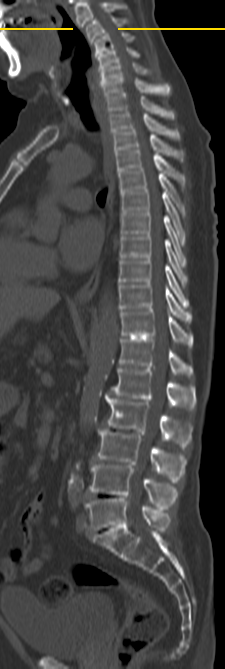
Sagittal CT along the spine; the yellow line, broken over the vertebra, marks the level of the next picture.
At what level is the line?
The line runs through the body of C3.
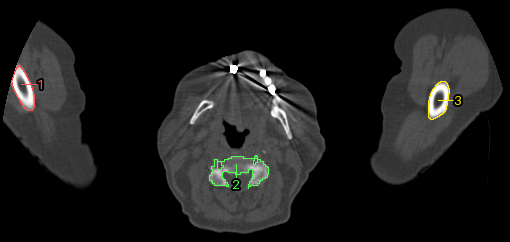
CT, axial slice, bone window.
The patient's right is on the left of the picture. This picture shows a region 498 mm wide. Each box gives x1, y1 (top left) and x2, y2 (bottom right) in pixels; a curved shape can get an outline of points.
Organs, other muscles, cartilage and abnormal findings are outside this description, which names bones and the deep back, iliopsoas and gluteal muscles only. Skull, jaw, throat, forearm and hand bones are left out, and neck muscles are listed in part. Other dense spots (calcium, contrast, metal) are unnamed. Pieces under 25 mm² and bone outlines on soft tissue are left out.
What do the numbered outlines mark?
1: right humerus
2: C3 vertebra
3: left humerus